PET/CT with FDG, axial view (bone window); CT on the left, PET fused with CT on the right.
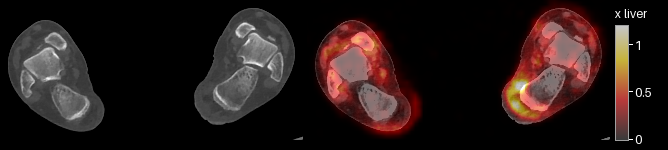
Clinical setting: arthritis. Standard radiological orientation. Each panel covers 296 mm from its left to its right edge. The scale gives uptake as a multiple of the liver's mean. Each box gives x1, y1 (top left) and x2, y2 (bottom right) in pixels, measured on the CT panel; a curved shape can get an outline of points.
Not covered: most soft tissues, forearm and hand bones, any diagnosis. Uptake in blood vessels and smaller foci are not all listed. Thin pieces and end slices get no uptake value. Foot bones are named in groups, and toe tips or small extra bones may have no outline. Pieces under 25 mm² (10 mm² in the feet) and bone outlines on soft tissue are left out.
The slice passes through the ankles or feet.
Structures:
- Left fibula: x1=267 y1=51 x2=283 y2=81; about 0.2 x liver
- Right fibula: x1=21 y1=68 x2=37 y2=97; about 0.4 x liver
- Left tibia: x1=234 y1=22 x2=258 y2=41; about 0.2 x liver
- Right tibia: x1=38 y1=33 x2=66 y2=54; about 0.5 x liver
- Left tarsal bones: x1=215 y1=30 x2=278 y2=110; about 0.1 x liver
- Right tarsal bones: x1=23 y1=45 x2=89 y2=121; about 0.1 x liver
Focal uptake in the left ankle or foot, next to the left tarsal bones, at x1=202 y1=80 x2=220 y2=111: peak above the display maximum of 1.2 x liver. Blood vessels and other physiologic uptake can look like this, as can disease.